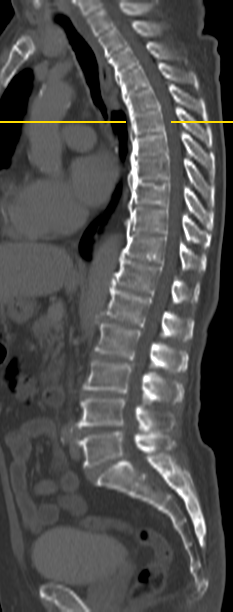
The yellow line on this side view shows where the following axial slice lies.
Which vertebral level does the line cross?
Level: T6.
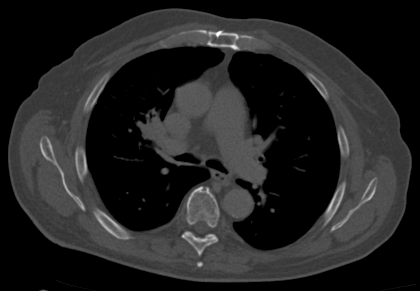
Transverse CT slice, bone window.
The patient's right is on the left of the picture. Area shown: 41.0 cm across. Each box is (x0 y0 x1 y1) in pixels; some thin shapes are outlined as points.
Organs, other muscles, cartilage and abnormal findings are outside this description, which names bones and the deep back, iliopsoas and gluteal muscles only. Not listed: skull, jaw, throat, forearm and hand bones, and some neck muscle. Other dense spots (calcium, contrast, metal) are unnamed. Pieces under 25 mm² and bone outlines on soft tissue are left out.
Labeled structures:
- T6 vertebra: (186 187 219 228) and (182 232 218 254)
- Left 4th rib: (306 73 329 100)
- Left 5th rib: (337 127 349 157)
- Left 6th rib: outline 342,182 344,182 344,191 342,192 341,200 330,220 322,228 325,223 325,212
- Right 4th rib: (83 73 108 111)
- Right 5th rib: (76 149 87 183)
- Right 6th rib: outline 97,209 131,237 119,238 111,234 94,214
- Sternum: (203 31 244 50)
- Left scapula: outline 374,178 376,179 376,187 371,198 358,207 341,226 332,230 332,227 358,204 367,186
- Right scapula: outline 44,136 52,146 68,189 81,200 85,209 66,191 60,172 42,154 40,140
- Left deep back muscles: (205 246 242 268)
- Right deep back muscles: (156 241 195 261)